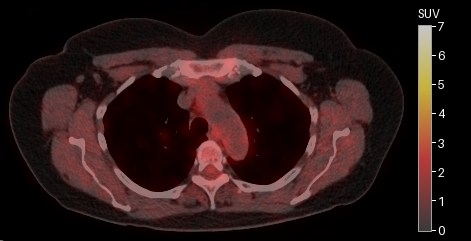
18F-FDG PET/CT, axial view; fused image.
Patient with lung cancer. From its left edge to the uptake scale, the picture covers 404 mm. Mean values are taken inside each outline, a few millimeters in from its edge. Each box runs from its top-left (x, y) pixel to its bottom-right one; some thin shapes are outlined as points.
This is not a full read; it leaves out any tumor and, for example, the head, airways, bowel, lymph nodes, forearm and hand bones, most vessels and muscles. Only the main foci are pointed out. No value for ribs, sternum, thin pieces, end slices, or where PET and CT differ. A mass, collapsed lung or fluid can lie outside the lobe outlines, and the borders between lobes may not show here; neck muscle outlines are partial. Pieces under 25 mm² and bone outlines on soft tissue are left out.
Thoracic level.
Right lower lobe at (156, 182) to (177, 190). Left upper lobe, (227, 76) to (309, 184), SUVmean 0.4. Right upper lobe, (104, 77) to (204, 190), SUVmean 0.4. Aorta, (204, 102) to (248, 158), SUVmean 1.1. Left deep back muscles, (216, 185) to (244, 205), SUVmean 0.8. Right deep back muscles, (181, 186) to (206, 207), SUVmean 0.9. The left clavicle is at (227, 73) to (233, 77). Left scapula: outline (343, 129) (348, 129) (348, 133) (336, 140) (335, 154) (326, 170) (314, 181) (307, 197) (292, 203) (292, 199) (300, 195) (326, 167) (333, 154) (333, 134). Right scapula at outline (71, 137) (84, 140) (85, 163) (114, 199) (122, 205) (127, 205) (128, 209) (112, 203) (108, 193) (84, 167) (81, 149) (69, 141). Sternum: (179, 59) to (231, 77). The vertebra is at (198, 143) to (221, 170) and outline (222, 174) (228, 177) (228, 181) (222, 182) (215, 189) (212, 197) (214, 207) (212, 208) (209, 194) (201, 185) (193, 181) (193, 177) (200, 176) (205, 180) (215, 180), SUVmean 1.8. Right ribs: (152, 68) to (161, 76) and (118, 77) to (134, 93) and (98, 106) to (106, 118) and (98, 134) to (106, 150) and outline (115, 169) (121, 171) (136, 185) (153, 193) (163, 193) (184, 186) (174, 198) (141, 195) (125, 184). Left ribs at (242, 62) to (261, 76) and (281, 77) to (298, 95) and (310, 108) to (317, 122) and (306, 136) to (314, 156) and outline (295, 168) (298, 168) (298, 172) (288, 182) (274, 190) (243, 191) (233, 181) (271, 185).